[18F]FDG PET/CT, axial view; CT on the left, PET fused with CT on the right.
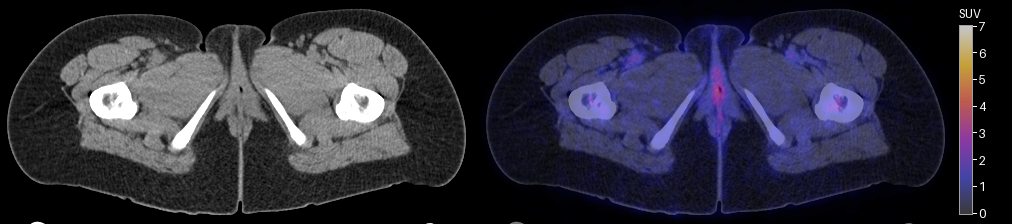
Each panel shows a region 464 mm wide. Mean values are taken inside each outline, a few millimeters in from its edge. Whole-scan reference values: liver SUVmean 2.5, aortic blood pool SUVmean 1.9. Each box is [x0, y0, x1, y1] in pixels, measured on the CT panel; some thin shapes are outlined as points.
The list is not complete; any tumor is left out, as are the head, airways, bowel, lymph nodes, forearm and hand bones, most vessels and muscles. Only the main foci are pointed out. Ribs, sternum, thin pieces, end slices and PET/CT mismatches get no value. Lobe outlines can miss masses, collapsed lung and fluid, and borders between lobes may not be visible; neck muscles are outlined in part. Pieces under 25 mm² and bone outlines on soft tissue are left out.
The slice passes through the pelvis.
The left gluteus maximus is at [294, 125, 402, 171], SUVmean 0.6. The right gluteus maximus is at outline 86,123 119,132 151,151 171,157 190,155 190,167 182,171 158,170 120,154 89,147 81,136, SUVmean 0.6. The left iliopsoas is at [334, 71, 342, 81]. Left inferior pubic (ischiopubic) ramus and ischium at outline 266,89 276,97 288,118 305,137 302,144 298,144 292,138 288,126 269,99. Right inferior pubic (ischiopubic) ramus and ischium at outline 212,91 213,98 197,120 188,141 183,147 174,147 172,142 175,135 191,121. The left femur is at [336, 83, 384, 122], SUVmean 1.4. The right femur is at [89, 82, 136, 119], SUVmean 1.2.